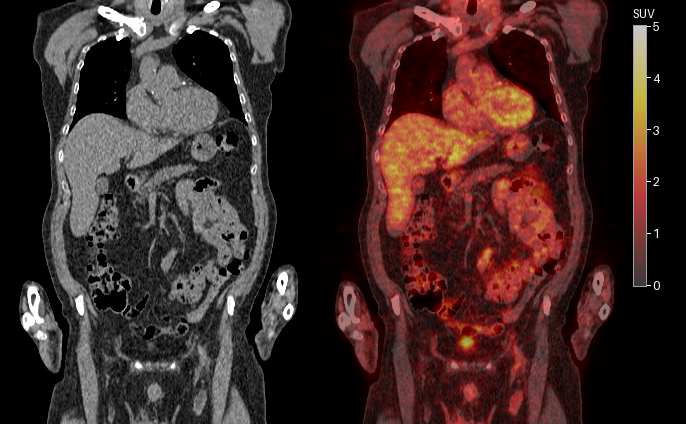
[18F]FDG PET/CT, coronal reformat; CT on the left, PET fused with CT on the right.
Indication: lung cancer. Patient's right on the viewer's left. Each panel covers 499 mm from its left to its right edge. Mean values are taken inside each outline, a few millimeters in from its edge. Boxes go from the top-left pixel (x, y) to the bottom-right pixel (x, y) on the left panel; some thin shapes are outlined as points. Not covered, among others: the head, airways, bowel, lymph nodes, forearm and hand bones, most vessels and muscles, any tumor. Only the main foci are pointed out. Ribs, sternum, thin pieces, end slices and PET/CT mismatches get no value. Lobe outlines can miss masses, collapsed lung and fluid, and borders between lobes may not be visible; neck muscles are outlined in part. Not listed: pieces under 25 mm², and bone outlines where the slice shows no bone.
The plane lies in the middle of the trunk.
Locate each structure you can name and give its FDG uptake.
| Structure | Location | Uptake |
|---|---|---|
| gallbladder | (96, 176) to (107, 194) | SUVmean 1.5, below the liver |
| liver | (63, 114) to (179, 235) | SUVmean 2.4 |
| right lower lobe | (71, 111) to (90, 127) | - |
| right middle lobe | (76, 84) to (125, 117) | SUVmean 0.7, well below the liver |
| left upper lobe | (172, 32) to (245, 123) | SUVmean 0.5, well below the liver |
| right upper lobe | (80, 39) to (130, 85) | SUVmean 0.5, well below the liver |
| pancreas | outline (179, 163) (181, 165) (190, 163) (195, 168) (164, 179) (159, 185) (155, 185) (143, 200) (136, 200) (136, 197) (140, 196) (136, 190) (138, 186) (152, 178) (159, 169) (172, 167) | SUVmean 1.2, below the liver |
| stomach | (190, 135) to (217, 160) | SUVmean 1.5, below the liver |
| left thyroid lobe | (155, 0) to (171, 25) | SUVmean 1.1, below the liver |
| right thyroid lobe | (141, 0) to (154, 23) | - |
| myocardium | outline (188, 84) (203, 86) (215, 96) (217, 99) (217, 115) (215, 116) (215, 121) (208, 127) (195, 132) (180, 132) (171, 127) (165, 110) (165, 103) (172, 107) (176, 117) (185, 126) (203, 124) (212, 112) (209, 99) (199, 91) (188, 91) (181, 97) (174, 97) (172, 92) (175, 88) (187, 86) | SUVmean 2.1, similar to the liver |
| right atrium | (124, 84) to (158, 132) | SUVmean 1.9, below the liver |
| left ventricle | (166, 92) to (211, 125) | SUVmean 2.6, similar to the liver |
| right ventricle | (157, 103) to (171, 132) | SUVmean 1.7, below the liver |
| aorta | (140, 58) to (165, 98) | SUVmean 1.6, below the liver |
| pulmonary artery | (158, 66) to (178, 85) | SUVmean 1.9, below the liver |
| left iliopsoas | (218, 321) to (224, 335) | - |
| left ilium | (227, 296) to (234, 314) | - |
| right ilium | (76, 296) to (82, 314) | - |
| right pubic bone near the pubic tubercle | (136, 364) to (140, 367) | - |
| left clavicle | (204, 2) to (218, 12) and (171, 24) to (174, 33) | SUVmean 0.7 |
| right clavicle | outline (101, 6) (112, 9) (122, 17) (142, 17) (145, 24) (143, 35) (140, 37) (126, 23) (119, 23) (102, 16) (98, 10) | SUVmean 1.2 |
| right ribs | (98, 38) to (105, 42) and (82, 47) to (88, 52) and (77, 60) to (82, 68) and (74, 84) to (78, 93) and (70, 107) to (75, 115) and (63, 126) to (67, 134) and (59, 150) to (62, 160) and (63, 182) to (68, 190) | - |
| left ribs | (186, 26) to (198, 33) and (209, 32) to (217, 37) and (224, 39) to (231, 46) and (230, 54) to (234, 61) and (233, 75) to (238, 83) and (239, 94) to (243, 104) and (244, 114) to (250, 121) and (251, 137) to (255, 143) and (251, 165) to (255, 173) | - |
There is also increased uptake at (147, 338) to (154, 342) (peak SUV 4.5 in this picture).